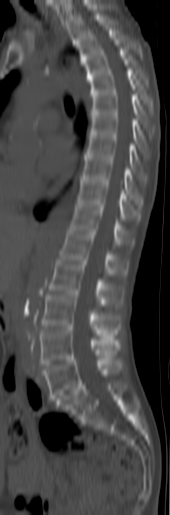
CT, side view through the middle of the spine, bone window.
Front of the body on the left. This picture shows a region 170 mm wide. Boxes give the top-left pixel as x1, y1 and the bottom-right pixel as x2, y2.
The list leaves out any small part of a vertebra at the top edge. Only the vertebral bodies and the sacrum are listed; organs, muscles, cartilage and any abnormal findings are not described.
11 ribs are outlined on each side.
Numbering runs down from C1 and counts 12 vertebrae as thoracic, with or without ribs. That leaves four lumbar vertebrae above the sacrum. Such a spine can be numbered in other ways too.
T1 at x1=60 y1=5 x2=75 y2=21. T2 at x1=68 y1=23 x2=87 y2=40. The T3 vertebra is at x1=79 y1=39 x2=98 y2=55. T4 at x1=86 y1=55 x2=107 y2=74. T5: x1=90 y1=73 x2=114 y2=94. T6 at x1=93 y1=95 x2=116 y2=114. T7 at x1=91 y1=115 x2=117 y2=134. T8: x1=88 y1=138 x2=115 y2=159. The T9 vertebra is at x1=82 y1=160 x2=112 y2=184. The T10 vertebra is at x1=77 y1=185 x2=107 y2=209. T11: x1=70 y1=210 x2=100 y2=234. T12: x1=60 y1=235 x2=93 y2=264. L1: x1=49 y1=265 x2=82 y2=294. L2: x1=42 y1=295 x2=74 y2=329. L3 at x1=41 y1=330 x2=73 y2=364. L4 at x1=43 y1=365 x2=80 y2=394. The sacrum and coccyx are at x1=56 y1=385 x2=151 y2=504.